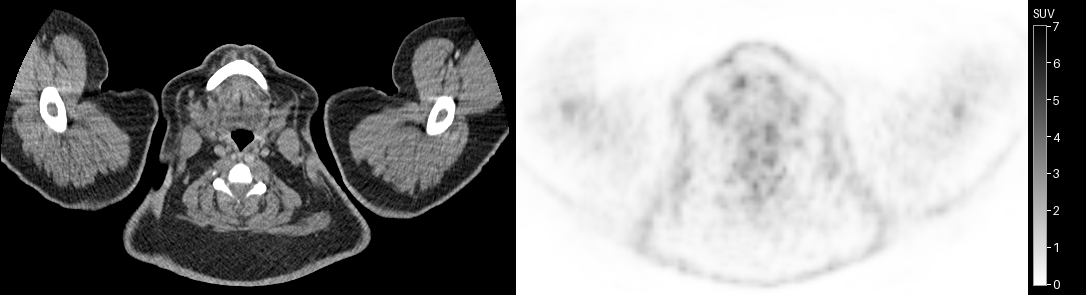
18F-FDG PET/CT, axial slice; CT on the left, PET in inverted gray scale on the right.
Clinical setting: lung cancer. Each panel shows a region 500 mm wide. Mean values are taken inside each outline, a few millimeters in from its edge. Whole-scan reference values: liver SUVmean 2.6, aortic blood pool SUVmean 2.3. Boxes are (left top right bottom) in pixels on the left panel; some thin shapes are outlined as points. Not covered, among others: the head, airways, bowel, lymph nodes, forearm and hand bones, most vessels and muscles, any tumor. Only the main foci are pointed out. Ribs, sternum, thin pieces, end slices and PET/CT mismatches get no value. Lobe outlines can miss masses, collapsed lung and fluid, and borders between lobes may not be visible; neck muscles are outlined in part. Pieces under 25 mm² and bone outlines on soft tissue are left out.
Level of the middle cervical spine.
Left humerus (426 95 454 135): SUVmean about 1.4. The right humerus is at (40 86 66 132), SUVmean about 1.4. Cervical vertebra at (231 164 250 181) and (214 181 231 195) and (248 185 265 195).